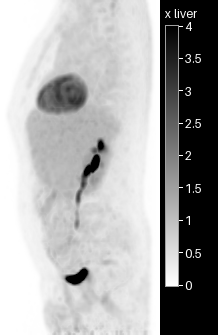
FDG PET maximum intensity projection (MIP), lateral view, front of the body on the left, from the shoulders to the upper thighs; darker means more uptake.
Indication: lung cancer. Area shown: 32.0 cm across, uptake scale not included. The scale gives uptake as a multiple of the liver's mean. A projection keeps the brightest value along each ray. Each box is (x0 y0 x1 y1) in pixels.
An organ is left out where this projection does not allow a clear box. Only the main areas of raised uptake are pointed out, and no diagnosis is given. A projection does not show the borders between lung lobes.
Heart, (34 69 96 115), peak uptake 3.3 times the liver's mean. Liver, (20 94 118 198), projected value about 1.1 x the liver's mean. Urinary bladder (59 267 90 288): peak above 4 times the liver's mean, the top of the scale. The kidney region is at (69 134 110 200), peak above 4 times the liver's mean, the top of the scale.